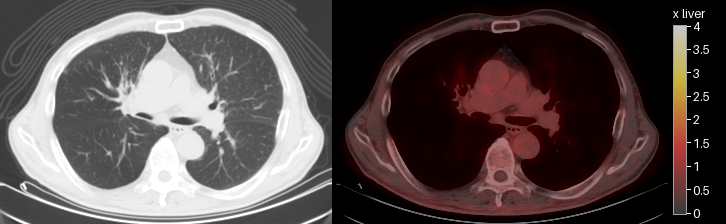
FDG PET/CT, transverse slice (lung window); left: CT; right: fused PET/CT.
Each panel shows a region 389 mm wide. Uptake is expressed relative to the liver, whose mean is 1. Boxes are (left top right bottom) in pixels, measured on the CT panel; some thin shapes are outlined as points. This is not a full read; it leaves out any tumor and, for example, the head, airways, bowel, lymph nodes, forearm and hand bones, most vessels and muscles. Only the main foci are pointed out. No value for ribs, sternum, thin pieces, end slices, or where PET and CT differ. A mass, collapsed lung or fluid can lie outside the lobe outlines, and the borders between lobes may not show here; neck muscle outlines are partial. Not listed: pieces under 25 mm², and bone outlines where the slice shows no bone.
The slice passes through the chest.
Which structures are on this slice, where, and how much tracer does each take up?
On this slice:
- Lower lobe of the left lung: (185 121 275 190); about 0.2 x liver
- Lower lobe of the right lung: (56 117 168 189); about 0.2 x liver
- Upper lobe of the left lung: (167 24 283 125); about 0.2 x liver
- Upper lobe of the right lung: (52 31 165 134); about 0.2 x liver
- Aorta: (143 60 172 86) and (178 132 204 159); about 0.7 x liver
- Pulmonary artery: outline 180,74 187,76 197,104 209,112 221,115 219,127 208,126 199,116 176,103 158,110 133,106 135,97 165,90; about 0.7 x liver
- Left paraspinal muscles: (168 192 200 209); about 0.4 x liver
- Right paraspinal muscles: (127 191 158 207); about 0.4 x liver
- Left scapula: outline 309,136 311,136 311,139 304,149 295,153 283,168 275,173 269,173 275,167 283,165 297,148 300,140
- Right scapula: outline 19,128 32,137 37,149 45,160 59,170 55,170 42,160 37,151 23,140 19,134
- Sternum: (156 20 183 32)
- Vertebrae (parts of two levels): (135 141 193 196) and (160 192 165 205); about 0.7 x liver
- Right ribs: (70 41 90 54) and (51 65 62 80) and (46 95 53 114) and outline 56,141 65,160 78,179 75,181 81,188 70,179 56,158 52,148 52,142 55,143
- Left ribs: (251 35 271 51) and (280 74 289 93) and (276 112 288 138) and (180 166 188 178) and outline 261,172 263,176 261,181 242,196 222,198 212,195 216,191 225,191 242,185